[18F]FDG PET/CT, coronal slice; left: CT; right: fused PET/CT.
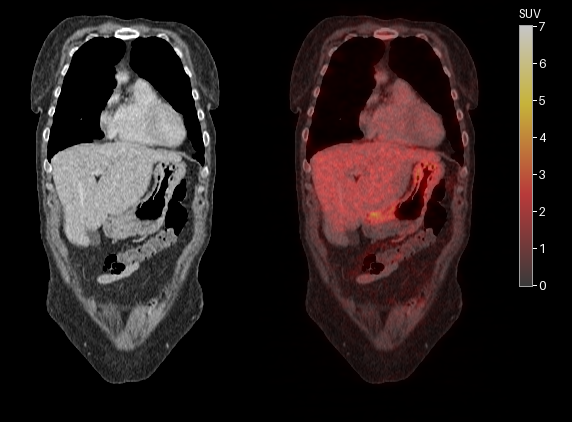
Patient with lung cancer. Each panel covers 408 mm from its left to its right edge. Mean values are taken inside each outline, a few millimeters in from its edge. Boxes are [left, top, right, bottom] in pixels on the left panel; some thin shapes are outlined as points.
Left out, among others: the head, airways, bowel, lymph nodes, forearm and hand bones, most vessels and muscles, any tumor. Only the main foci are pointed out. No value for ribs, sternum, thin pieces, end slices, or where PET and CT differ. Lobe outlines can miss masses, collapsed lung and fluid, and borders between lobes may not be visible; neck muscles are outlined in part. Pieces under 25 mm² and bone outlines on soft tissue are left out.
The plane lies in the front part of the trunk.
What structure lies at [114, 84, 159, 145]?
Right ventricle, SUVmean 1.3.
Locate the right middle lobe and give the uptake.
At [49, 90, 111, 138]; SUVmean 0.2.
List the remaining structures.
Gallbladder: [84, 227, 99, 245]; SUVmean 0.5
Right lower lobe: outline 65,137 67,139 91,139 92,142 76,142 65,145 61,149 57,149 49,160 49,139 64,139
Sternum: [115, 28, 137, 38]
Left ribs: [160, 34, 167, 38] and [175, 49, 181, 57] and [184, 68, 191, 76] and [192, 90, 197, 98] and [198, 111, 203, 119] and [203, 131, 208, 143] and [204, 165, 207, 173]
Left upper lobe: [131, 38, 203, 147]; SUVmean 0.2
Pulmonary artery: [135, 79, 148, 85]
Myocardium: outline 155,101 165,101 181,114 187,131 184,142 170,147 169,145 161,145 152,138 147,128 146,113 149,105; SUVmean 1.1
Left lower lobe: [193, 148, 203, 164]
Stomach: [103, 159, 184, 237]; SUVmean 1.4
Liver: [51, 143, 181, 245]; SUVmean 1.9
Portal and splenic vein: [94, 167, 102, 173]
Right ribs: [84, 32, 97, 40] and [69, 47, 76, 55] and [61, 66, 67, 74] and [54, 88, 59, 97] and [49, 107, 53, 115] and [43, 128, 49, 140] and [44, 158, 50, 170]
Left ventricle: [157, 109, 182, 143]; SUVmean 1.2
Aorta: [114, 71, 127, 82]
Right atrium: [98, 92, 116, 138]; SUVmean 1.0
Right upper lobe: [62, 38, 124, 91]; SUVmean 0.3